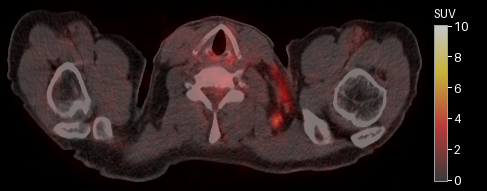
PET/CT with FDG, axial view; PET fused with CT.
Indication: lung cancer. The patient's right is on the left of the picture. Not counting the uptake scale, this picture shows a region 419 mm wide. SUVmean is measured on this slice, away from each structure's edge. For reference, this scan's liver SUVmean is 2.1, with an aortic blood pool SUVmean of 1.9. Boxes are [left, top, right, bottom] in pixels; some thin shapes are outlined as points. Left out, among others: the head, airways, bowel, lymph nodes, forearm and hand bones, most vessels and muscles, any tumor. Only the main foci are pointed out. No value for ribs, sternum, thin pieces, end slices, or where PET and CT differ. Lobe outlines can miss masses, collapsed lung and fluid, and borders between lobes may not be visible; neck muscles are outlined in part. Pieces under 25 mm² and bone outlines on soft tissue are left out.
Lower neck.
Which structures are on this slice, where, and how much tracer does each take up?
The left deep back muscles (part) are at [222, 106, 248, 139], SUVmean about 0.7. Right deep back muscles (part), [178, 106, 205, 135], SUVmean about 0.5. Left clavicle [302, 108, 329, 143]: SUVmean about 0.5. Right clavicle, [92, 117, 113, 139], SUVmean about 0.4. Left humerus, [333, 68, 386, 128], SUVmean about 0.3. Right humerus [46, 63, 92, 121]: SUVmean about 0.3. Left scapula, [352, 127, 383, 148], SUVmean about 0.3. Right scapula [53, 118, 89, 138]: SUVmean about 0.4. The cervical vertebrae (parts of two levels) are at [186, 68, 242, 109] and [239, 81, 245, 86] and [218, 91, 243, 107] and [209, 119, 218, 143], SUVmean about 1.6.
Focal uptake in the lower neck, far left of the midline, at [273, 115, 281, 124]: peak SUV 5.0 in this picture. Focal uptake in the lower neck, far left of the midline, at [281, 86, 286, 100]: peak SUV 3.6 in this picture.